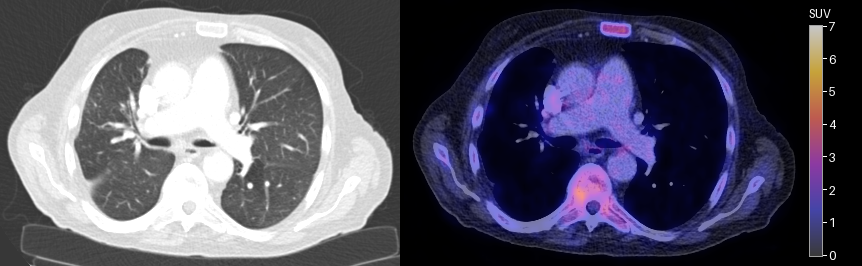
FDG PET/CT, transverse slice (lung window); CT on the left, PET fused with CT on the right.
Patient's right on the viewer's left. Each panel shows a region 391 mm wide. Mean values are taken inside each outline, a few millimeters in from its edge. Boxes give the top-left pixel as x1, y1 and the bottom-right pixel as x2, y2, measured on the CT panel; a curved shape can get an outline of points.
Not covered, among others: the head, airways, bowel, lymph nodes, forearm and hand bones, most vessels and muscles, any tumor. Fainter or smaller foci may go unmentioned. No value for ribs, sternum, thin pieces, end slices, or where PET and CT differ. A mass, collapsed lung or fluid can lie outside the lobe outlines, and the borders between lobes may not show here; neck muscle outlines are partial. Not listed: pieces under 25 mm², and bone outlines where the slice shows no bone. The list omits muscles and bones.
The slice passes through the chest.
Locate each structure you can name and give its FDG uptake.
The left lower lobe is at x1=221 y1=157 x2=314 y2=229, SUVmean about 0.4. Right lower lobe x1=90 y1=150 x2=174 y2=219: SUVmean about 0.4. The left upper lobe is at x1=219 y1=43 x2=323 y2=172, SUVmean about 0.4. Right upper lobe, x1=75 y1=48 x2=152 y2=184, SUVmean about 0.4. The aorta is at x1=155 y1=67 x2=189 y2=99 and x1=202 y1=153 x2=232 y2=181, SUVmean about 1.5. Pulmonary artery, x1=144 y1=59 x2=249 y2=158, SUVmean about 1.6.